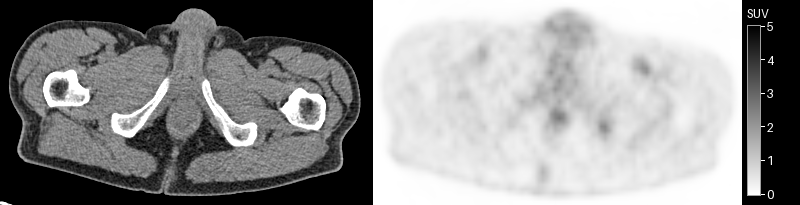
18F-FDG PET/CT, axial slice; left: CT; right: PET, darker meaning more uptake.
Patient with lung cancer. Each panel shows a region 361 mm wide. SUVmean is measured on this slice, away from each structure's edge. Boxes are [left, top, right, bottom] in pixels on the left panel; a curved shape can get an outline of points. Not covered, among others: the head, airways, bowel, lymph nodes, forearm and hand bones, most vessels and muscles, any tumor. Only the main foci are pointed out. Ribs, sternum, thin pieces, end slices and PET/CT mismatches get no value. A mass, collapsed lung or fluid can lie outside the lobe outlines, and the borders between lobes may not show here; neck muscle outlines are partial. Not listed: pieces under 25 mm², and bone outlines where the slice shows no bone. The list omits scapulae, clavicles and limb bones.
Pelvis.
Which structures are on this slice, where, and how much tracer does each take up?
The left gluteus maximus is at [191, 137, 323, 182], SUVmean 0.5. Right gluteus maximus [41, 115, 153, 174]: SUVmean 0.5. The left iliopsoas is at [284, 83, 293, 90]. Left hip bone outline 204,80 209,83 215,101 233,122 257,125 257,136 252,144 242,147 228,142 202,92: SUVmean 1.1. Right hip bone, outline 164,79 168,79 166,92 137,132 132,136 116,133 112,127 113,114 125,116 140,110 155,96, SUVmean 0.7.